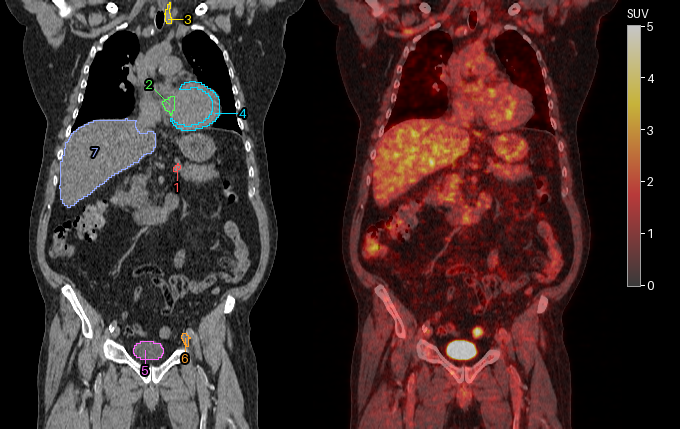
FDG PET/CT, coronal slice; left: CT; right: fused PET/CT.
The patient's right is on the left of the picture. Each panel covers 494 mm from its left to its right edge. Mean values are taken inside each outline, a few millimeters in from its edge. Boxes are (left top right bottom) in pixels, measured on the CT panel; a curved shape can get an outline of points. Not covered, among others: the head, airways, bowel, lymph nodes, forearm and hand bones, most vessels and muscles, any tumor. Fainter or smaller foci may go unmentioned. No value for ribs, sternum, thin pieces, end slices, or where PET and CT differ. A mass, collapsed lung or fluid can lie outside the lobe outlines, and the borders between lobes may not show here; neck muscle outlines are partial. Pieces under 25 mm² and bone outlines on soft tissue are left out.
The plane lies in the middle of the trunk.
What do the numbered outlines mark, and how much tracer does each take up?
1: portal or splenic vein
2: left atrium, mean SUV 1.5
3: left lobe of the thyroid
4: heart muscle, mean SUV 1.3
5: bladder, peak above the display maximum of SUV 5
6: left external iliac or femoral vein
7: liver, mean SUV 2.4
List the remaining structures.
Lower lobe of the right lung: (71 90 133 130); mean SUV 0.5
Middle lobe of the right lung: (86 79 132 100); mean SUV 0.9
Upper lobe of the left lung: (182 32 238 130); mean SUV 0.6
Upper lobe of the right lung: (88 32 138 80); mean SUV 0.7
Pancreas: (126 174 148 209) and (178 163 218 181); mean SUV 1.9
Stomach with its contents: (176 135 215 160); mean SUV 2.2
Right lobe of the thyroid: (150 6 153 18)
Right atrium: (139 92 160 119); mean SUV 1.7
Left ventricle: (172 88 211 125); mean SUV 2.0
Aorta: (145 45 169 76) and (161 82 169 95); mean SUV 1.6
Left external iliac or femoral artery: (187 328 193 338)
Right external iliac artery: (109 320 115 331)
Right external iliac or femoral vein: (112 328 118 338)
IVC: (136 112 155 132); mean SUV 1.6
Pulmonary artery: (158 56 179 74); mean SUV 1.6
Right gluteus minimus: (65 302 76 331); mean SUV 1.1
Left iliopsoas muscle: (197 302 223 370); mean SUV 1.1
Right iliopsoas muscle: (79 298 108 347) and (79 352 94 377); mean SUV 0.9
Left pubis: outline 175,350 184,350 185,357 182,361 172,364 157,383 154,383 152,367 165,362; mean SUV 1.5
Left iliac bone: (224 296 233 312); mean SUV 1.2
Right acetabulum and pubis: outline 107,339 123,347 135,362 144,367 149,367 150,379 146,383 127,362 118,362 106,357 104,345; mean SUV 1.4
Right iliac bone: outline 65,285 69,285 84,316 87,318 91,336 83,334 81,317 62,293 62,287; mean SUV 1.4
Left clavicle: (195 4 206 14); mean SUV 1.1
Right clavicle: (107 2 116 12)
Right humerus: (52 0 69 16)
Right ribs: (116 24 127 29) and (100 36 106 42) and (91 49 94 57) and (84 66 88 74) and (81 81 85 87) and (78 94 82 102) and (73 109 77 119) and (65 126 70 136) and (58 150 61 158) and (53 176 56 184)
Left ribs: (191 26 202 29) and (210 36 216 42) and (224 51 227 61) and (229 67 232 78) and (232 86 237 95) and (236 101 238 110) and (238 118 242 128) and (245 141 249 151) and (249 167 252 175) and (249 187 253 196)
There is also increased uptake at (162 328 166 334) (SUV up to 4.9 here), outside the named organs.